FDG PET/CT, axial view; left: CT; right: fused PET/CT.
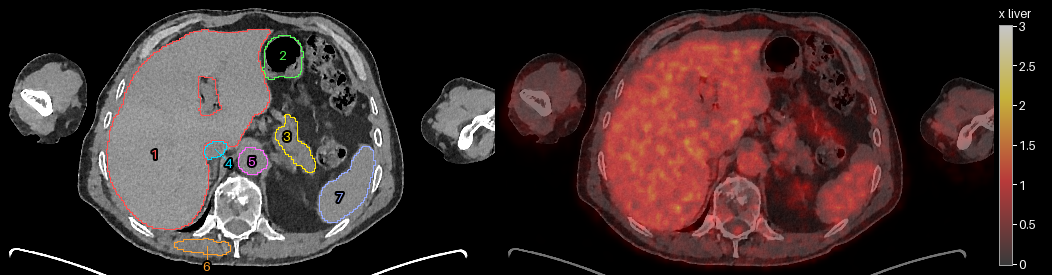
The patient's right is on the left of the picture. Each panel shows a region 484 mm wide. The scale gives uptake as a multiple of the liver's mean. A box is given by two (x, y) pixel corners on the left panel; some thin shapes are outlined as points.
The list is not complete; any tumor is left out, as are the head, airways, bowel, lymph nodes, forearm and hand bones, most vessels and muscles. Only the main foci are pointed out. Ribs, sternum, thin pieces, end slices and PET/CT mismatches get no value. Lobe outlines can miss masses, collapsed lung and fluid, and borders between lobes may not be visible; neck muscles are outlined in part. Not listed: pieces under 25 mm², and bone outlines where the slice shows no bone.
The slice passes through the abdomen.
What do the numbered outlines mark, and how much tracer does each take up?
1: liver, here 1.0 times the whole liver's mean
2: stomach, mean uptake 0.1 times the liver's
3: pancreas, mean uptake 0.5 times the liver's
4: inferior vena cava, mean uptake 0.9 times the liver's
5: aorta, mean uptake 1.0 times the liver's
6: right deep back muscles, mean uptake 0.4 times the liver's
7: spleen, mean uptake 0.8 times the liver's
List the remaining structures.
Left adrenal gland: (276, 167)-(281, 177)
Right adrenal gland: (212, 161)-(217, 179)
Right lower lobe: (190, 213)-(206, 228)
Portal and splenic vein: (199, 83)-(214, 114) and (285, 155)-(292, 163)
Left deep back muscles: (241, 242)-(311, 258); mean uptake 0.3 times the liver's
Left humerus: outline (493, 104) (494, 129) (479, 126) (473, 132) (469, 148) (462, 151) (459, 148) (459, 137) (463, 127) (472, 124) (477, 115) (486, 114); mean uptake 0.4 times the liver's
Right humerus: (21, 87)-(52, 116); mean uptake 0.2 times the liver's
Vertebra: (213, 178)-(263, 257); mean uptake 0.5 times the liver's
Right ribs: (117, 79)-(123, 97) and (104, 111)-(111, 127) and (98, 151)-(106, 178) and (194, 216)-(215, 235) and (129, 218)-(153, 235)
Left ribs: (371, 98)-(377, 114) and (374, 128)-(380, 146) and (372, 165)-(382, 192) and (258, 218)-(283, 238) and (326, 219)-(348, 237)